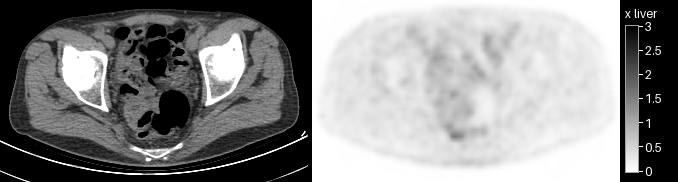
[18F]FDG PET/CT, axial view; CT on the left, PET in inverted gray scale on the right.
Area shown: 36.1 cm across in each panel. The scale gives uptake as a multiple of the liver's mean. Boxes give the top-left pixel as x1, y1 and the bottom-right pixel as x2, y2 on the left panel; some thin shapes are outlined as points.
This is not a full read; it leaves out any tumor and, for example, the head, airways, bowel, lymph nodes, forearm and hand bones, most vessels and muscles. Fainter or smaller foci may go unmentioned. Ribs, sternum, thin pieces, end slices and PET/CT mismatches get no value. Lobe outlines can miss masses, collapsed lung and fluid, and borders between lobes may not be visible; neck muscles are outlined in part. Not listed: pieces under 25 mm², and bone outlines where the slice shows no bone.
Pelvic level.
[{"structure": "left external iliac or femoral artery", "location": "x1=195 y1=27 x2=205 y2=36"}, {"structure": "right external iliac or femoral artery", "location": "x1=94 y1=31 x2=102 y2=39"}, {"structure": "left external iliac or femoral vein", "location": "x1=187 y1=34 x2=197 y2=50"}, {"structure": "right external iliac or femoral vein", "location": "x1=102 y1=36 x2=114 y2=48"}, {"structure": "left gluteus maximus", "location": "outline 275,95 279,97 279,112 274,119 235,129 203,148 189,148 192,138 226,111", "uptake": "mean uptake 0.3 times the liver's"}, {"structure": "right gluteus maximus", "location": "outline 30,101 50,111 83,116 100,124 126,145 130,154 119,153 79,136 37,127 29,115", "uptake": "mean uptake 0.3 times the liver's"}, {"structure": "left gluteus medius", "location": "x1=246 y1=45 x2=280 y2=99", "uptake": "mean uptake 0.3 times the liver's"}, {"structure": "right gluteus medius", "location": "x1=26 y1=60 x2=56 y2=108", "uptake": "mean uptake 0.3 times the liver's"}, {"structure": "left gluteus minimus", "location": "x1=233 y1=40 x2=261 y2=94", "uptake": "mean uptake 0.3 times the liver's"}, {"structure": "right gluteus minimus", "location": "outline 47,53 51,55 57,75 75,99 60,95 47,80 43,62", "uptake": "mean uptake 0.4 times the liver's"}, {"structure": "left iliopsoas", "location": "x1=202 y1=20 x2=248 y2=45", "uptake": "mean uptake 0.3 times the liver's"}, {"structure": "right iliopsoas", "location": "x1=55 y1=30 x2=100 y2=50", "uptake": "mean uptake 0.4 times the liver's"}, {"structure": "left ilium and acetabulum", "location": "x1=200 y1=34 x2=244 y2=104", "uptake": "mean uptake 0.3 times the liver's"}, {"structure": "right ilium and acetabulum", "location": "x1=63 y1=46 x2=106 y2=110", "uptake": "mean uptake 0.3 times the liver's"}, {"structure": "coccyx or lowest sacrum", "location": "outline 180,143 182,144 181,147 170,151 164,156 150,157 148,160 145,154 131,148 134,146 145,150 171,149"}]